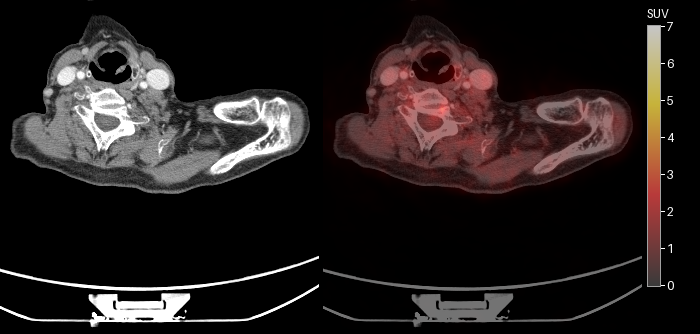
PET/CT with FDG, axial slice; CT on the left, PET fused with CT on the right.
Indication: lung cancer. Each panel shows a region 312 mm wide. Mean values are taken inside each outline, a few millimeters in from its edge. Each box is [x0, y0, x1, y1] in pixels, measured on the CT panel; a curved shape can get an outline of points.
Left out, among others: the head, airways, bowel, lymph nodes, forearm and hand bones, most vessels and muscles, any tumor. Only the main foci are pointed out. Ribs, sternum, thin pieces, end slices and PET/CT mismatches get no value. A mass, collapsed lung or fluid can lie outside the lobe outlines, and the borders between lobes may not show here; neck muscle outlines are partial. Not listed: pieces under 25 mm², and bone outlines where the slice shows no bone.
Level of the lower cervical spine.
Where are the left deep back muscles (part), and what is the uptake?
At [110, 139, 135, 164]; SUVmean 1.0.
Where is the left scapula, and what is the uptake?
Outline 277,98 285,103 289,115 287,144 241,159 223,171 213,172 212,168 218,161 266,132 260,121 261,106 and [160, 142, 167, 146]; SUVmean 0.7.
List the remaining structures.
Cervical vertebrae (parts of two levels): [87, 89, 123, 104] and [75, 92, 84, 98] and outline 92,102 104,109 124,106 130,117 138,115 149,121 135,124 131,134 119,136 106,148 98,148 92,131 73,110 78,105 91,109; SUVmean 1.3
Left clavicle: [214, 99, 260, 123]; SUVmean 0.5
Right deep back muscles (part): [65, 125, 92, 156]; SUVmean 0.9